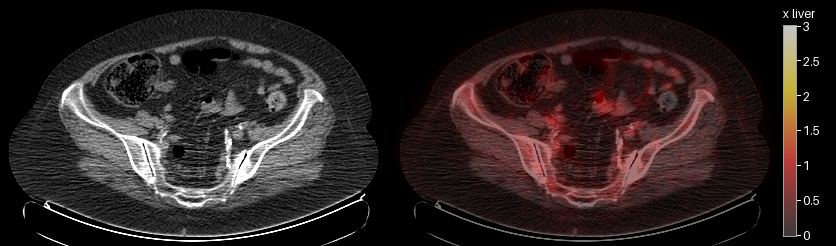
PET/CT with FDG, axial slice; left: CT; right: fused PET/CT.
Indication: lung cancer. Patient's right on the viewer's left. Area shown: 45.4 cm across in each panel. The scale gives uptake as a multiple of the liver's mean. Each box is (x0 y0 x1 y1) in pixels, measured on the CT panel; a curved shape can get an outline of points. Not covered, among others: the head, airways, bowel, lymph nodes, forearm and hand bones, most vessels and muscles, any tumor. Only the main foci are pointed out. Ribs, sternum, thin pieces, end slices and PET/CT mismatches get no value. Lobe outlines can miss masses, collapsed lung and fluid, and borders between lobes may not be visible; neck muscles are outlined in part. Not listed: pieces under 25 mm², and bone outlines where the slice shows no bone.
The slice passes through the pelvis.
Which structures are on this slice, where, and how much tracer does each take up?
Anatomy and uptake:
Left iliac artery: (239 123 245 128)
Right iliac artery: (152 115 159 121)
Left iliac vein: (232 129 243 139)
Right iliac vein: (155 120 162 128)
Left gluteus maximus: outline 313,163 318,166 319,171 310,181 264,195 244,205 231,205 232,199 238,193 260,179; about 0.2 x liver
Right gluteus maximus: outline 83,156 101,161 143,182 153,197 152,202 141,201 87,175 78,165 78,159; about 0.2 x liver
Left gluteus medius: outline 320,111 329,114 330,123 319,150 306,159 262,169 265,159 300,138; about 0.2 x liver
Right gluteus medius: (63 114 127 165); about 0.3 x liver
Left gluteus minimus: (277 122 308 146)
Left iliopsoas muscle: outline 299,100 299,109 282,131 261,141 250,137 246,128 249,123 266,126 274,124 287,116; about 0.3 x liver
Right iliopsoas muscle: (95 111 152 135); about 0.4 x liver
Left iliac bone: outline 306,90 314,90 321,96 321,100 310,107 301,127 289,138 270,147 253,174 234,186 236,175 245,158 244,152 286,128 302,106; about 0.5 x liver
Right iliac bone: outline 76,82 82,86 82,98 91,115 125,135 143,140 142,146 151,175 149,182 134,170 124,143 115,134 81,118 61,103 64,91; about 0.7 x liver
Sacrum: outline 146,141 159,148 158,161 164,181 183,189 206,190 220,185 228,175 228,164 236,155 243,154 233,180 232,191 223,201 211,199 199,206 183,205 172,196 156,193 151,183 153,171 144,146; about 0.5 x liver